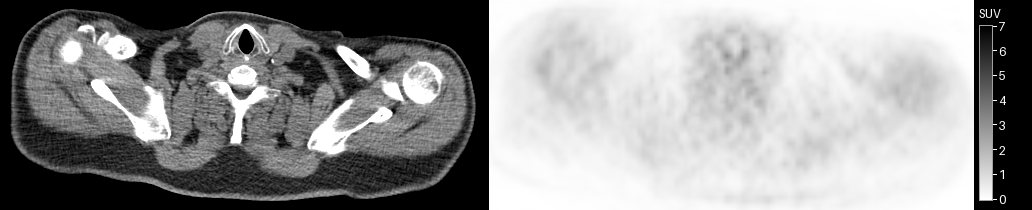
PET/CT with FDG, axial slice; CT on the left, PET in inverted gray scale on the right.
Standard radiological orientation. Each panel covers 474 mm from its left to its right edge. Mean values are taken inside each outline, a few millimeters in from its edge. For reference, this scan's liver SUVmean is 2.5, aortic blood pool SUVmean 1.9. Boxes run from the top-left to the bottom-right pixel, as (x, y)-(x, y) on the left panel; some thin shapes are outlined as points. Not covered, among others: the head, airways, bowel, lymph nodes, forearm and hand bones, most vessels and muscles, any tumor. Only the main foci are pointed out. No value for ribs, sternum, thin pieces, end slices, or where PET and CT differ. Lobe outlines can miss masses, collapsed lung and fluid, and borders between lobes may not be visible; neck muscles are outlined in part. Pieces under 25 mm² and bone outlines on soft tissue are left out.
The slice passes through the lower neck.
Left thyroid lobe: (271, 44)-(277, 53). Left deep back muscles (part) (246, 105)-(277, 145): SUVmean 1.2. Right deep back muscles (part) (197, 100)-(229, 141): SUVmean 1.1. Left clavicle (338, 47)-(377, 79): SUVmean 0.8. Right clavicle, (97, 33)-(135, 59), SUVmean 0.7. The left humerus is at (402, 61)-(442, 104), SUVmean 1.5. The right humerus is at (60, 36)-(83, 65), SUVmean 1.2. Left scapula outline (347, 102) (348, 106) (335, 120) (338, 121) (333, 127) (336, 131) (354, 128) (381, 106) (388, 107) (392, 114) (356, 131) (341, 151) (331, 153) (311, 148) (308, 143) (314, 129) and (371, 74)-(403, 102): SUVmean 1.2. The right scapula is at outline (90, 66) (127, 110) (137, 117) (146, 118) (153, 127) (157, 121) (148, 113) (148, 107) (153, 93) (158, 94) (163, 101) (169, 133) (165, 137) (147, 140) (135, 134) (122, 112) (91, 86) (87, 75) and (71, 26)-(97, 51), SUVmean 1.0. The cervical vertebrae (parts of two levels) are at (230, 66)-(256, 84) and outline (212, 81) (228, 85) (237, 100) (245, 100) (263, 86) (277, 89) (279, 93) (260, 97) (250, 104) (240, 118) (240, 141) (230, 142) (237, 112) (225, 91) (210, 87), SUVmean 1.8.